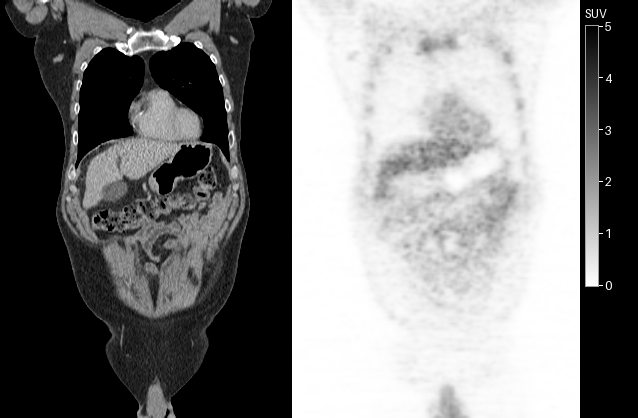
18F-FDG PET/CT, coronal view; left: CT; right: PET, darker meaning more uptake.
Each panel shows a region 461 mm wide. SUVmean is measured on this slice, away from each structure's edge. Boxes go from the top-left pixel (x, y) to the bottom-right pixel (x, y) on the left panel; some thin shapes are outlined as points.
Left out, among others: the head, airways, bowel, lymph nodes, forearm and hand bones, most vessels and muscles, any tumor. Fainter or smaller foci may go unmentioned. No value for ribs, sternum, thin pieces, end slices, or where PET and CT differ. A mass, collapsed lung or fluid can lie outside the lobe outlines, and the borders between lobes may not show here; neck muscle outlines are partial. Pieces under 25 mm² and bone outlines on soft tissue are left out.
The plane lies in the front part of the trunk.
| Structure | Location | Uptake |
|---|---|---|
| gallbladder | (101, 182) to (126, 200) | SUVmean 0.8 |
| liver | (82, 139) to (180, 207) | SUVmean 1.9 |
| left lower lobe | (214, 141) to (227, 156) | - |
| right lower lobe | (76, 150) to (87, 164) and (92, 141) to (103, 147) | - |
| right middle lobe | (78, 97) to (131, 151) | SUVmean 0.2 |
| left upper lobe | (149, 43) to (227, 141) | SUVmean 0.3 |
| right upper lobe | (80, 49) to (143, 104) | SUVmean 0.3 |
| stomach | (148, 142) to (211, 194) | SUVmean 0.4 |
| myocardium | (168, 107) to (202, 140) | SUVmean 1.4 |
| right atrium | (127, 99) to (136, 111) | - |
| left ventricle | (177, 111) to (199, 136) | SUVmean 1.3 |
| right ventricle | (135, 90) to (180, 141) | SUVmean 1.4 |
| right clavicle | (128, 30) to (130, 33) | - |
| right humerus | (40, 0) to (46, 1) | - |
| sternum | (128, 30) to (166, 53) | - |
| right ribs | (94, 47) to (100, 53) and (81, 64) to (86, 70) and (76, 81) to (81, 89) and (74, 103) to (78, 113) and (73, 131) to (77, 143) and (69, 165) to (73, 177) | - |
| left ribs | (171, 37) to (178, 46) and (195, 41) to (201, 48) and (210, 54) to (215, 63) and (219, 75) to (224, 85) and (225, 99) to (229, 111) and (228, 131) to (233, 147) | - |